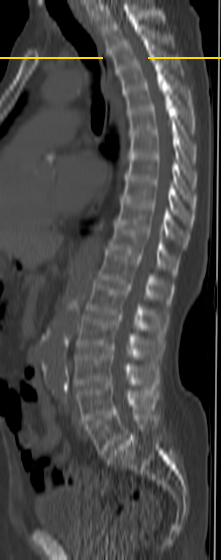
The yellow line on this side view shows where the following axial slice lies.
The line runs through the body of T3.
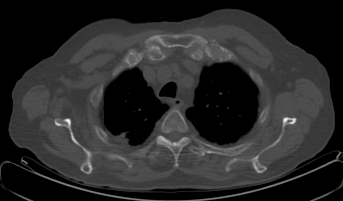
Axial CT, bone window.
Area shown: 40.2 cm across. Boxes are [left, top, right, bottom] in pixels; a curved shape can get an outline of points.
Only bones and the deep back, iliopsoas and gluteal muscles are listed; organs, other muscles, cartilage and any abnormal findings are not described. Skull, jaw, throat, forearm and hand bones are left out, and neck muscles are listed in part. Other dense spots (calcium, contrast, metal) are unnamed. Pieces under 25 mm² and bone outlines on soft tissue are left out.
[{"structure": "T3 vertebra", "location": "[161, 109, 187, 132] and outline 186,139 189,139 189,142 179,151 176,159 177,165 175,166 175,156 172,151 157,141 172,143"}, {"structure": "part of T4", "location": "[190, 146, 203, 155] and [159, 136, 168, 141] and [151, 151, 156, 156] and [180, 137, 187, 140]"}, {"structure": "left 1st rib", "location": "[209, 43, 233, 60]"}, {"structure": "left 2nd rib", "location": "[250, 70, 262, 86]"}, {"structure": "left 3rd rib", "location": "[259, 108, 267, 123]"}, {"structure": "left 4th rib", "location": "outline 191,137 220,149 228,149 245,143 251,144 240,152 227,155 206,152"}, {"structure": "right 1st rib", "location": "[113, 50, 139, 76]"}, {"structure": "right 2nd rib", "location": "[90, 87, 101, 105]"}, {"structure": "right 3rd rib", "location": "[95, 127, 110, 145]"}, {"structure": "right 4th rib", "location": "[134, 141, 155, 154]"}, {"structure": "sternum", "location": "[151, 34, 202, 48]"}, {"structure": "left clavicle", "location": "[191, 48, 203, 58]"}, {"structure": "right clavicle", "location": "[146, 44, 165, 60]"}, {"structure": "left scapula", "location": "outline 284,117 295,118 295,121 287,124 280,139 261,153 259,159 266,167 264,171 258,172 250,161 239,160 226,168 227,162 235,156 255,156 272,144 282,131"}, {"structure": "right scapula", "location": "outline 56,118 70,119 75,138 90,151 114,153 127,162 93,153 92,169 89,173 84,172 80,167 85,158 83,150 72,140 70,131 65,126 56,125"}, {"structure": "left deep back muscles", "location": "[181, 149, 203, 167]"}, {"structure": "right deep back muscles", "location": "[146, 148, 172, 169]"}]